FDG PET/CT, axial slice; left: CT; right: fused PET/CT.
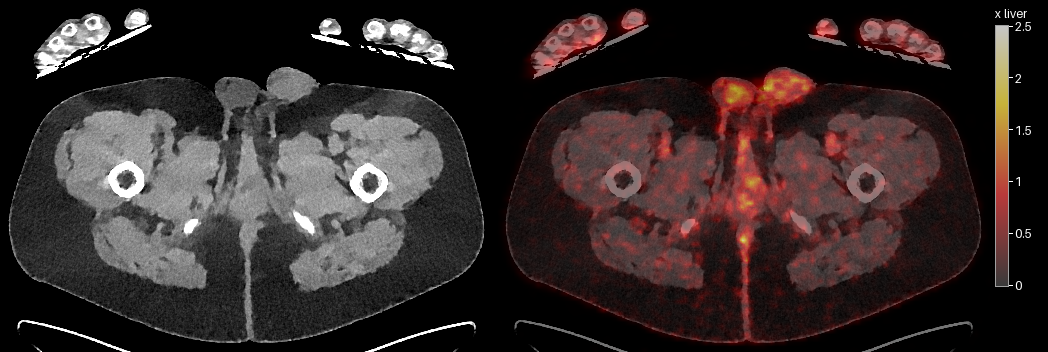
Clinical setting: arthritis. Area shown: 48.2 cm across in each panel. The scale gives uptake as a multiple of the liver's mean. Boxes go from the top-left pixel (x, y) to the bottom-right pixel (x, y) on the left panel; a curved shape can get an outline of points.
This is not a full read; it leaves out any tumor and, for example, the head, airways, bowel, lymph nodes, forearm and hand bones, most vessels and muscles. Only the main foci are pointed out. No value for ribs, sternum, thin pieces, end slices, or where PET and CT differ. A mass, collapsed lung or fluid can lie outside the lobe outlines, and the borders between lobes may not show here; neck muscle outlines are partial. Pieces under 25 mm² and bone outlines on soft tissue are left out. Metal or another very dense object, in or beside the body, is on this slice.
Pelvic level.
Left gluteus maximus (295, 219) to (399, 287): mean uptake 0.2 times the liver's. The right gluteus maximus is at (98, 219) to (203, 284), mean uptake 0.2 times the liver's. Left ischium at (294, 215) to (313, 232). Right ischium: (184, 221) to (195, 231). The left femur is at (351, 161) to (389, 202), mean uptake 0.2 times the liver's. The right femur is at (108, 160) to (144, 199), mean uptake 0.2 times the liver's.